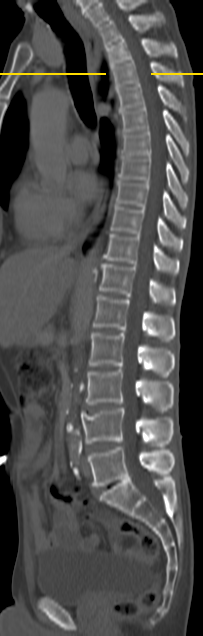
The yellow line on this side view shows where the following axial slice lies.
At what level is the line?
The slice is at T4.
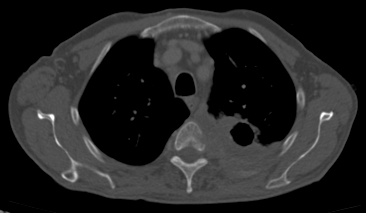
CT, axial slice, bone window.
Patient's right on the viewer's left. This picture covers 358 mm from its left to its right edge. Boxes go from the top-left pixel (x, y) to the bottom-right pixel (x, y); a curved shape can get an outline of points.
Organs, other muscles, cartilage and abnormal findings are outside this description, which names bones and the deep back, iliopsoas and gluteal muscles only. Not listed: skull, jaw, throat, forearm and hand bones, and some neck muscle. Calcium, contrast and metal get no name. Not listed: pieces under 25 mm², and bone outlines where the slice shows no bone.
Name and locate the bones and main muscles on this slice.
[{"structure": "T4", "location": "(174, 121) to (204, 151) and outline (173, 157) (178, 157) (185, 163) (195, 163) (197, 160) (207, 161) (193, 172) (190, 178) (190, 188) (192, 189) (190, 191) (187, 191) (188, 181) (185, 173) (171, 162)"}, {"structure": "left rib 2", "location": "(250, 29) to (266, 43)"}, {"structure": "left rib 3", "location": "(297, 89) to (304, 108)"}, {"structure": "left rib 4", "location": "(279, 132) to (296, 156)"}, {"structure": "right rib 2", "location": "(90, 43) to (110, 74)"}, {"structure": "right rib 3", "location": "(71, 107) to (78, 125)"}, {"structure": "right rib 4", "location": "(83, 136) to (104, 162)"}, {"structure": "sternum", "location": "(154, 14) to (210, 34)"}, {"structure": "left scapula", "location": "outline (323, 111) (331, 112) (332, 116) (321, 124) (319, 137) (314, 146) (288, 169) (286, 173) (288, 182) (268, 187) (267, 184) (271, 179) (279, 177) (312, 145) (317, 136) (319, 116)"}, {"structure": "right scapula", "location": "outline (38, 110) (54, 115) (55, 135) (67, 152) (73, 158) (84, 157) (86, 164) (107, 174) (112, 187) (105, 177) (82, 167) (75, 181) (62, 176) (69, 168) (70, 160) (56, 143) (51, 123) (40, 119)"}, {"structure": "left paraspinal muscles", "location": "(194, 169) to (224, 189)"}, {"structure": "right paraspinal muscles", "location": "(151, 167) to (184, 189)"}]